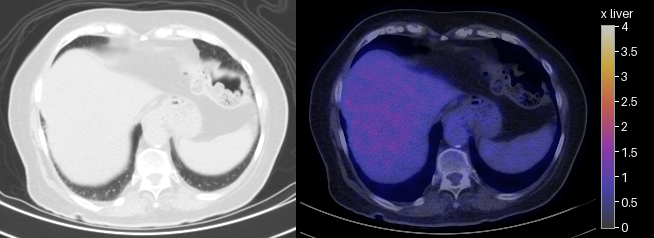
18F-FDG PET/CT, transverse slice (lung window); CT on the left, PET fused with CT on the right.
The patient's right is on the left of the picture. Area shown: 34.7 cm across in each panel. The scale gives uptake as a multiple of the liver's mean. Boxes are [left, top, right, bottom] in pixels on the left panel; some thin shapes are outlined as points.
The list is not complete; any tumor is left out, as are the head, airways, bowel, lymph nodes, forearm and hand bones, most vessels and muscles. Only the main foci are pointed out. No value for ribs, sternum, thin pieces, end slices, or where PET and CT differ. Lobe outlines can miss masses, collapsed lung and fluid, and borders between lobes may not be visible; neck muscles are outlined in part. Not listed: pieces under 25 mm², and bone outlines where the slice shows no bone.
Lower chest and upper abdomen.
| Structure | Location | Uptake |
|---|---|---|
| liver | [40, 50, 160, 182] | here 1.0 times the whole liver's mean |
| left lower lobe | outline 258,126 260,136 251,160 242,173 224,187 214,191 201,191 190,186 172,161 170,138 173,139 176,154 190,170 204,175 224,174 247,156 256,139 and [249, 87, 253, 97] | mean uptake 0.3 times the liver's |
| right lower lobe | outline 138,124 141,125 142,133 134,153 132,177 118,197 109,201 89,200 66,186 53,162 72,183 106,183 128,164 131,132 and [40, 115, 45, 125] | mean uptake 0.4 times the liver's |
| right middle lobe | outline 81,35 98,35 106,37 109,41 102,49 71,47 55,59 61,48 | - |
| left upper lobe | [193, 39, 244, 72] | - |
| spleen | [179, 125, 252, 173] | mean uptake 0.6 times the liver's |
| stomach | [160, 94, 201, 137] | mean uptake 0.6 times the liver's |
| aorta | [144, 124, 167, 146] | mean uptake 0.7 times the liver's |
| inferior vena cava | [128, 112, 137, 123] | - |
| left deep back muscles | [161, 191, 198, 209] | mean uptake 0.3 times the liver's |
| right deep back muscles | [116, 193, 151, 214] | mean uptake 0.3 times the liver's |
| vertebrae (parts of two levels) | [137, 149, 170, 183] and [139, 183, 170, 197] | - |
| right ribs | [56, 33, 74, 51] and [35, 80, 41, 102] and [39, 130, 47, 155] and [132, 175, 138, 184] and [72, 196, 101, 210] and [115, 198, 123, 205] | - |
| left ribs | [205, 35, 221, 44] and [242, 60, 251, 74] and [256, 92, 261, 107] and [254, 133, 263, 159] and [171, 171, 178, 181] and [196, 194, 220, 199] | - |